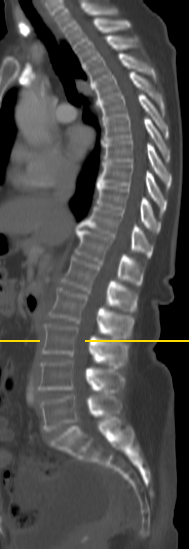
The yellow line on this side view shows where the following axial slice lies.
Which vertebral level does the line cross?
The line crosses the L3 vertebral body.
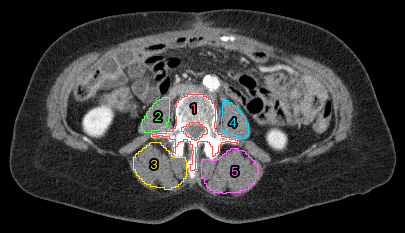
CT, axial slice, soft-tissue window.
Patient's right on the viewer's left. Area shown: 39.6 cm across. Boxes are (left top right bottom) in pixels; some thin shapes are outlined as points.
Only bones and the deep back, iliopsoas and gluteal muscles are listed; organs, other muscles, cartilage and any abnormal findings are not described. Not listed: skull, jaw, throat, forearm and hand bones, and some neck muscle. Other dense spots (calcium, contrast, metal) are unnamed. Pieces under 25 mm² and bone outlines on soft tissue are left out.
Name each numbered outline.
1: L3 vertebra
2: right psoas
3: right deep back muscles
4: left psoas
5: left deep back muscles
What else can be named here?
Part of L2: (206 143 211 156) and (176 143 181 155)